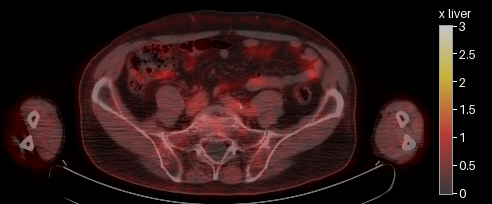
FDG PET/CT, axial view; PET fused with CT.
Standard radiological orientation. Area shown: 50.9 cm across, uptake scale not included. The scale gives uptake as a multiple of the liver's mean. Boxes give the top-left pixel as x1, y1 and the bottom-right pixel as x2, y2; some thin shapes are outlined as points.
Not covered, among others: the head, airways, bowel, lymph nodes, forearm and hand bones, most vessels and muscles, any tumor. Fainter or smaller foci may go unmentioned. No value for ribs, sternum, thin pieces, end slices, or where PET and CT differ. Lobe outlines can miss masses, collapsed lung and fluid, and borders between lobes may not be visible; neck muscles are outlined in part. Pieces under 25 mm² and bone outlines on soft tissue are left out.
Pelvis.
[{"structure": "left iliac artery", "location": "x1=237 y1=103 x2=250 y2=115"}, {"structure": "right iliac artery", "location": "x1=191 y1=91 x2=206 y2=101"}, {"structure": "left iliac vein", "location": "x1=220 y1=96 x2=240 y2=113"}, {"structure": "right iliac vein", "location": "x1=186 y1=102 x2=198 y2=115"}, {"structure": "left deep back muscles", "location": "x1=221 y1=161 x2=242 y2=182", "uptake": "mean uptake 0.5 times the liver's"}, {"structure": "right deep back muscles", "location": "x1=184 y1=161 x2=210 y2=182", "uptake": "mean uptake 0.4 times the liver's"}, {"structure": "left gluteus maximus", "location": "x1=267 y1=162 x2=290 y2=174"}, {"structure": "right gluteus maximus", "location": "x1=139 y1=160 x2=160 y2=175"}, {"structure": "left gluteus medius", "location": "outline 329,119 336,120 335,127 321,142 284,160 273,160 285,142", "uptake": "mean uptake 0.3 times the liver's"}, {"structure": "right gluteus medius", "location": "outline 96,108 107,112 148,143 156,154 156,160 146,158 116,142 97,119", "uptake": "mean uptake 0.4 times the liver's"}, {"structure": "left psoas", "location": "x1=250 y1=91 x2=281 y2=124", "uptake": "mean uptake 0.4 times the liver's"}, {"structure": "left iliacus", "location": "x1=278 y1=113 x2=315 y2=130"}, {"structure": "right psoas", "location": "x1=157 y1=87 x2=183 y2=123", "uptake": "mean uptake 0.4 times the liver's"}, {"structure": "right iliacus", "location": "x1=142 y1=121 x2=159 y2=130"}, {"structure": "left ilium", "location": "outline 333,88 342,99 339,115 285,138 274,149 259,176 252,181 246,181 247,167 267,133 291,133 310,122 321,112 326,95", "uptake": "mean uptake 0.4 times the liver's"}, {"structure": "right ilium", "location": "outline 104,77 110,79 114,103 124,115 150,133 163,133 179,161 179,181 173,180 161,166 155,147 148,138 93,100 93,89", "uptake": "mean uptake 0.4 times the liver's"}, {"structure": "sacrum", "location": "x1=165 y1=115 x2=265 y2=172", "uptake": "mean uptake 0.5 times the liver's"}]